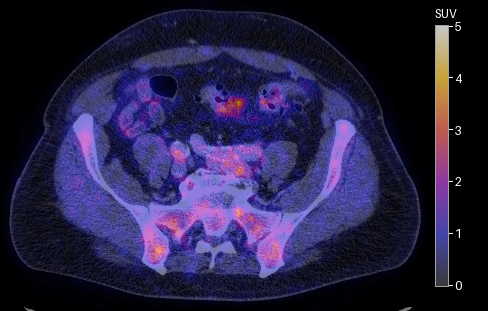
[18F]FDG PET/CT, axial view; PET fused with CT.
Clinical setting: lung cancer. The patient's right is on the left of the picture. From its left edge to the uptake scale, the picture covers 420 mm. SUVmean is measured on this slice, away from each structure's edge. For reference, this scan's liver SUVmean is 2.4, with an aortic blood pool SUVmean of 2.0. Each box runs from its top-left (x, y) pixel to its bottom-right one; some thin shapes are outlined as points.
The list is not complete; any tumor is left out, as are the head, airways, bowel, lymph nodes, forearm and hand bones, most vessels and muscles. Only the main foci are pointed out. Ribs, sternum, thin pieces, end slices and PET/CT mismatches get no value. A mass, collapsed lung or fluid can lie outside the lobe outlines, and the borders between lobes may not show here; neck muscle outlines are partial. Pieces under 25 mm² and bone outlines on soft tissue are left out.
Pelvis.
Left iliac artery, (191, 134) to (262, 159), mean SUV 1.6, below the liver. Right iliac artery (171, 142) to (189, 158): mean SUV 1.7, below the liver. The left iliac vein is at (208, 157) to (252, 178), mean SUV 2.2, similar to the liver. Right iliac vein at (171, 160) to (185, 178). The left paraspinal muscles are at (217, 253) to (253, 273), mean SUV 0.7. Right paraspinal muscles, (171, 248) to (205, 272), mean SUV 0.7. Left gluteus maximus at (294, 251) to (321, 265). The right gluteus maximus is at (89, 243) to (130, 264). Left gluteus medius (288, 145) to (376, 253): mean SUV 0.8. Right gluteus medius (54, 151) to (142, 252): mean SUV 0.9. Right gluteus minimus at (73, 140) to (87, 175). The left iliacus muscle is at outline (325, 125) (329, 125) (335, 134) (326, 179) (315, 195) (295, 207) (286, 207) (283, 199) (307, 170), mean SUV 0.7. Left psoas muscle, (260, 142) to (296, 181), mean SUV 0.7. The right iliacus muscle is at outline (99, 134) (107, 137) (108, 156) (118, 160) (125, 172) (144, 188) (145, 199) (129, 199) (105, 178) (97, 155), mean SUV 0.6. Right psoas muscle (134, 136) to (169, 181): mean SUV 0.9. The left iliac bone is at outline (338, 119) (351, 122) (355, 131) (343, 150) (336, 186) (291, 231) (283, 245) (282, 266) (261, 276) (257, 258) (260, 242) (280, 226) (284, 213) (296, 213) (305, 208) (326, 183), mean SUV 1.8. The right iliac bone is at outline (82, 113) (91, 115) (97, 166) (102, 177) (132, 204) (147, 207) (148, 217) (168, 239) (168, 253) (163, 261) (165, 272) (158, 273) (141, 261) (145, 241) (137, 221) (131, 211) (118, 203) (89, 172) (82, 144) (74, 131) (74, 122), mean SUV 1.8. Sacrum (149, 185) to (280, 244) and outline (200, 241) (211, 248) (230, 242) (233, 245) (234, 253) (221, 252) (220, 250) (214, 254) (213, 264) (211, 264) (212, 254) (210, 250) (206, 252) (195, 250) (197, 242): mean SUV 1.6. Vertebra at (189, 170) to (237, 186).